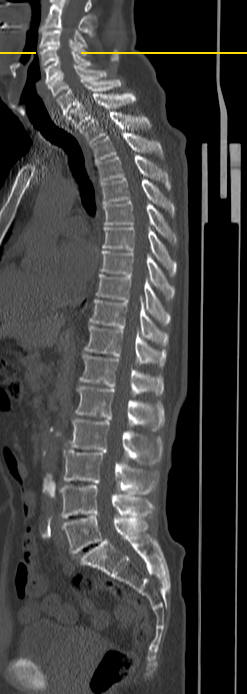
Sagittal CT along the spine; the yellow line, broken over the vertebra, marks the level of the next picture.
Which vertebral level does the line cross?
The line runs through the body of C4.
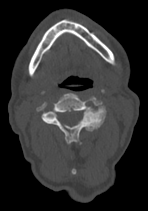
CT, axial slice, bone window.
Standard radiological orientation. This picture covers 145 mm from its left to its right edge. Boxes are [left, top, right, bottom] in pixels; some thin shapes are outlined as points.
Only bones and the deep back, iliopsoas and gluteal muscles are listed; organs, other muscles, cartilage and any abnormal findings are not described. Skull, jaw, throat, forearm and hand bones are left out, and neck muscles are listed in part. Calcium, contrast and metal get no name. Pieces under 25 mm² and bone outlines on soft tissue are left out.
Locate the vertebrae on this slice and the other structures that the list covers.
Structures:
C4 vertebra: outline 90,98 102,102 105,117 100,126 91,131 85,126 80,129 80,143 67,143 63,130 41,117 43,113 56,116 64,129 76,126 84,112 94,113 100,108 and [53, 93, 89, 111] and [37, 102, 46, 111]